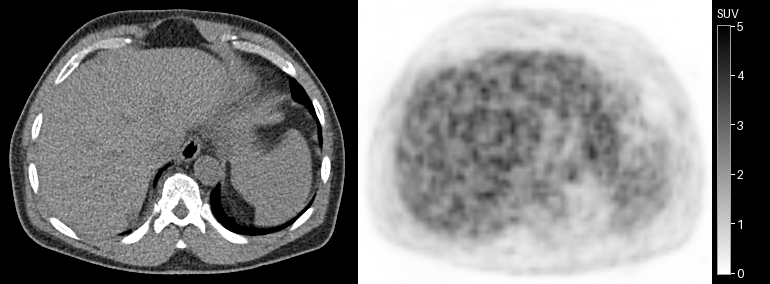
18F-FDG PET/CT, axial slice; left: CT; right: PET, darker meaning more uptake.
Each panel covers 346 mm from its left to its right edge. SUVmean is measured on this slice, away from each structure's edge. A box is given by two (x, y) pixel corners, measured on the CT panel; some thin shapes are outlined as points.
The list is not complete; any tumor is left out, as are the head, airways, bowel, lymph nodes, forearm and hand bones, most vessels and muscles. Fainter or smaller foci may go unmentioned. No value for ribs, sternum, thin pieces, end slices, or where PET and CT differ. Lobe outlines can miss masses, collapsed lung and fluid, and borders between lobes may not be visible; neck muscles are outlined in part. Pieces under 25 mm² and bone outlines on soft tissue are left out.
Lower chest and upper abdomen.
| Structure | Location | Uptake |
|---|---|---|
| liver | (36, 47)-(226, 233) | SUVmean 2.6 |
| left lower lobe | outline (216, 185) (220, 210) (229, 221) (240, 227) (257, 228) (266, 232) (240, 233) (227, 229) (216, 218) (210, 203) (210, 193) and (306, 99)-(314, 110) and (273, 221)-(292, 230) | - |
| left upper lobe | (290, 79)-(308, 103) | - |
| spleen | (230, 130)-(311, 226) | SUVmean 2.0 |
| stomach | (229, 128)-(252, 161) | - |
| aorta | (193, 154)-(222, 184) | SUVmean 2.4 |
| inferior vena cava | (156, 139)-(180, 158) | SUVmean 2.4 |
| left deep back muscles | (186, 228)-(246, 260) | SUVmean 0.8 |
| right deep back muscles | (121, 227)-(175, 260) | SUVmean 0.7 |
| vertebra | (155, 174)-(203, 232) | SUVmean 2.3 |
| right ribs | (56, 56)-(77, 81) and (32, 113)-(42, 136) and (29, 164)-(37, 190) and (155, 205)-(159, 213) and (50, 218)-(77, 238) and (121, 223)-(148, 243) | - |
| left ribs | (283, 62)-(294, 72) and (313, 99)-(323, 123) and (323, 156)-(329, 181) and outline (203, 205) (208, 207) (211, 217) (217, 224) (230, 233) (246, 239) (246, 243) (235, 243) (223, 235) (202, 216) and (292, 208)-(312, 227) | - |